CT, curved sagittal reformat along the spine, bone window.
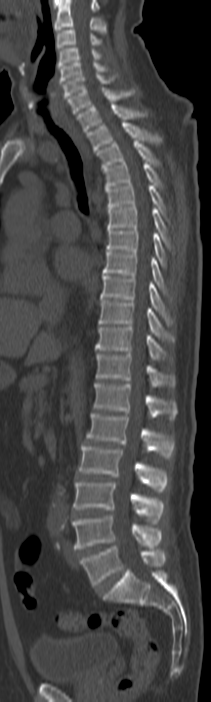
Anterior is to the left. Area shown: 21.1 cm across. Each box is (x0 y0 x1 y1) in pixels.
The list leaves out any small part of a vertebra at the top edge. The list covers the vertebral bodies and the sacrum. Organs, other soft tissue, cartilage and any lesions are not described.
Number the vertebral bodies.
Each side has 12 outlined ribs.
Levels are numbered from the top of the neck down, with 7 cervical, then 12 thoracic (whether or not they carry ribs), then lumbar. Counted this way, this spine has six lumbar vertebrae, the last being L6. Other ways of numbering can give other names.
The vertebral bodies shown are:
- C2: (54 0 72 29) (only partly shown)
- C3: (57 30 75 44)
- C4: (60 48 77 62)
- C5: (60 64 80 77)
- C6: (64 78 83 92)
- C7: (70 93 89 108)
- T1: (78 109 99 127)
- T2: (89 127 110 147)
- T3: (99 146 121 164)
- T4: (106 165 128 185)
- T5: (108 186 134 206)
- T6: (109 207 136 227)
- T7: (109 231 138 251)
- T8: (106 255 136 275)
- T9: (104 279 134 299)
- T10: (101 303 133 323)
- T11: (99 330 131 350)
- T12: (96 355 130 377)
- L1: (95 384 130 410)
- L2: (90 414 127 440)
- L3: (81 447 119 474)
- L4: (74 483 113 508)
- L5: (74 516 114 547)
- L6: (83 548 121 582)
- Sacrum and coccyx: (104 567 186 674)